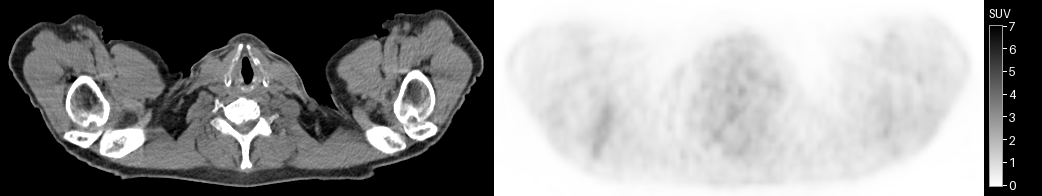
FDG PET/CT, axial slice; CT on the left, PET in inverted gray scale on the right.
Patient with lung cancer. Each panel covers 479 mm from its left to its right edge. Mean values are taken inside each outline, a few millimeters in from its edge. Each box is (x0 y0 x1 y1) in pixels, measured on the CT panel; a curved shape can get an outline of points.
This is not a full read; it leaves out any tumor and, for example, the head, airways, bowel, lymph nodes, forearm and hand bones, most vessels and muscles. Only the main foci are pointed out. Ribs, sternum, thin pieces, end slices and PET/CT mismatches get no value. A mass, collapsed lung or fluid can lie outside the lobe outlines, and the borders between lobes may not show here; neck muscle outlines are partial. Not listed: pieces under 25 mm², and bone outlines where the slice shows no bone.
Lower neck.
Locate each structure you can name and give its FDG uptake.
Outlined structures:
- Left paraspinal muscles (part): (253 137 285 163); mean SUV 1.2
- Right paraspinal muscles (part): (204 135 237 162); mean SUV 1.1
- Left clavicle: (364 126 404 152); mean SUV 1.1
- Right clavicle: (101 125 146 157); mean SUV 1.1
- Left humerus: (394 71 435 124); mean SUV 0.9
- Right humerus: (65 76 110 131); mean SUV 0.8
- Left scapula: (403 121 436 140); mean SUV 1.1
- Right scapula: (64 127 103 148); mean SUV 1.0
- Cervical vertebrae (parts of two levels): (212 98 258 117) and (226 108 258 122) and outline 272,115 277,116 269,123 271,131 255,134 249,141 251,167 242,168 242,146 238,138 216,128 212,120 220,118 238,134 246,135 261,118; mean SUV 1.6